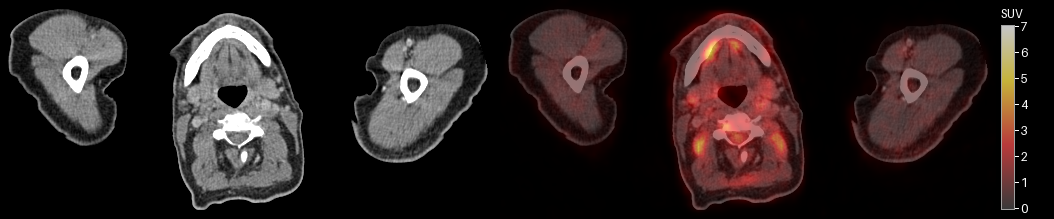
PET/CT with FDG, transverse slice; CT on the left, PET fused with CT on the right.
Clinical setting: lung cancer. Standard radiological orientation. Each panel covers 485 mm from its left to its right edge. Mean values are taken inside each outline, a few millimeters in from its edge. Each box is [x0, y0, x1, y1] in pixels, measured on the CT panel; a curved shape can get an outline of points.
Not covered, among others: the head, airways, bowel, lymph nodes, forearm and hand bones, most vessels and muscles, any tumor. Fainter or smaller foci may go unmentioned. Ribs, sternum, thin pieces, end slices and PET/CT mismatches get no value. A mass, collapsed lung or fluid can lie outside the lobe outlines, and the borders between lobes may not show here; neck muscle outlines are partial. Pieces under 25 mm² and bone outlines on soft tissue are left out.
Level of the upper cervical spine.
On this slice:
- Left humerus: [400, 68, 426, 102]; mean SUV 0.7
- Right humerus: [63, 55, 87, 92]; mean SUV 0.7
- Cervical vertebrae (parts of two levels): [219, 113, 263, 143] and [213, 130, 231, 143] and [241, 152, 246, 160]; mean SUV 2.3
Focal uptake at the level of the upper neck, over 4 cm in front of the spine, at [205, 42, 216, 58]: SUV up to 5.2 here. Focal uptake at the level of the upper neck, right of the midline, beside the spine, at [196, 140, 202, 152]: SUV up to 4.6 here.